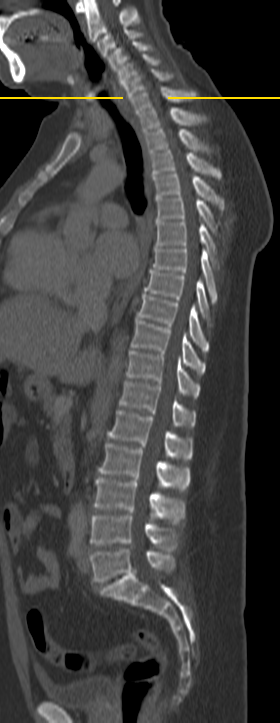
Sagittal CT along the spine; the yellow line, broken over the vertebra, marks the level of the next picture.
The line runs through the body of C7.
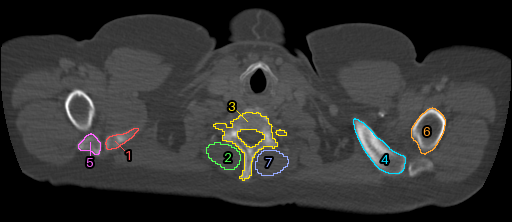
CT, axial slice, bone window.
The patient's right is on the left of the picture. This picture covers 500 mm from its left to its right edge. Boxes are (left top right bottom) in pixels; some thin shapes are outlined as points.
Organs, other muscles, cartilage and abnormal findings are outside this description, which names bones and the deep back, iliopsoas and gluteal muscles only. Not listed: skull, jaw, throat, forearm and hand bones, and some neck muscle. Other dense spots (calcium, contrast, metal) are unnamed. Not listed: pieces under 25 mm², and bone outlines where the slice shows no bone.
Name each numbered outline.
1: right clavicle
2: right deep back muscles (part)
3: C7 vertebra
4: left clavicle
5: right scapula
6: left humerus
7: left deep back muscles (part)
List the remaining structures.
Right humerus: (65 88 95 133)
Left scapula: (408 154 432 176)